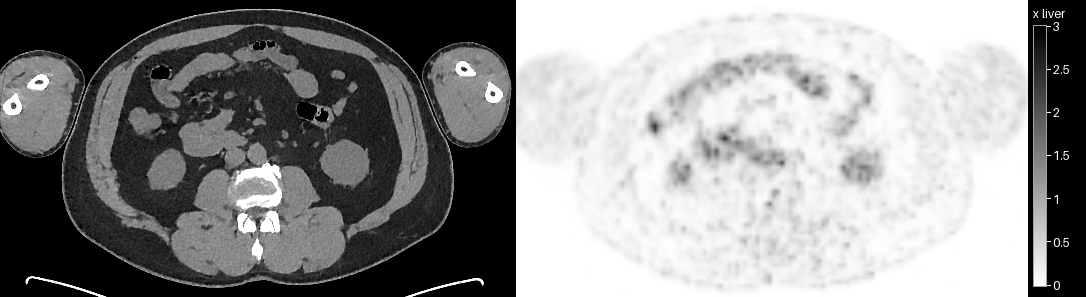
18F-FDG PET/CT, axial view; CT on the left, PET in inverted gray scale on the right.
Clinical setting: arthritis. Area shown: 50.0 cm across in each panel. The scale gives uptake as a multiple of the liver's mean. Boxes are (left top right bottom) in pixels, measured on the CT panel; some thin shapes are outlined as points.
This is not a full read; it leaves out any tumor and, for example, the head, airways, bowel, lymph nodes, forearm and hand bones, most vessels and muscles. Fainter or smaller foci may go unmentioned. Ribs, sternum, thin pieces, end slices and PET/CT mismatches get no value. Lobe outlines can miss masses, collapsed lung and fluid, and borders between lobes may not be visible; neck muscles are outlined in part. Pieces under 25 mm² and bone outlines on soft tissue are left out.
Abdominal level.
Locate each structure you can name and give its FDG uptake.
Left kidney: (321 141 367 184). Right kidney at (149 150 183 187). Aorta (247 142 266 164): mean uptake 1.0 times the liver's. The inferior vena cava is at (224 148 244 166), mean uptake 1.0 times the liver's. Left deep back muscles (266 223 340 270): mean uptake 0.3 times the liver's. Right deep back muscles, (175 226 250 272), mean uptake 0.2 times the liver's. Left psoas, (283 168 313 212), mean uptake 0.1 times the liver's. Right psoas, (198 171 228 216), mean uptake 0.2 times the liver's. The vertebrae (parts of two levels) are at (230 165 281 232) and (236 213 246 232) and (242 219 254 232) and (261 219 274 232) and (252 242 263 255).